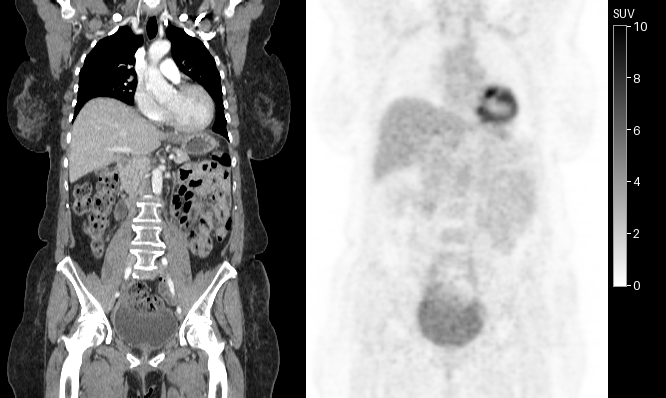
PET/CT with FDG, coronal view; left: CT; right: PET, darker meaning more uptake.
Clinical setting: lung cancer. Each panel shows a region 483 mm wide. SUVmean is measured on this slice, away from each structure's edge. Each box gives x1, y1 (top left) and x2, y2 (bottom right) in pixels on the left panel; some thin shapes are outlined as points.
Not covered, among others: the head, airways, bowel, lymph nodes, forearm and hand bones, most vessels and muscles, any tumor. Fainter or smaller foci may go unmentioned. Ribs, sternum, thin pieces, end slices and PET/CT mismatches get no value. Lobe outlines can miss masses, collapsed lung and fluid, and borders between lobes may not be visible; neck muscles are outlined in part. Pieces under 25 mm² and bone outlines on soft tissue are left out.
The plane lies in the middle of the trunk.
Structures:
- Urinary bladder: x1=112 y1=308 x2=176 y2=348; peak SUV 5.5 in this picture
- Liver: x1=68 y1=98 x2=167 y2=181; SUVmean 2.9
- Left lower lobe: x1=213 y1=128 x2=228 y2=140
- Right lower lobe: outline 80,96 89,96 90,98 86,99 73,117 73,115 75,114 76,101 77,98 79,98 and x1=120 y1=99 x2=125 y2=102
- Right middle lobe: x1=77 y1=79 x2=135 y2=104; SUVmean 0.7
- Left upper lobe: outline 169,24 184,30 187,36 201,41 207,52 212,56 219,75 225,127 213,127 216,119 216,103 214,99 201,83 185,74 175,63 171,52 171,41 166,33; SUVmean 0.6
- Right upper lobe: x1=79 y1=26 x2=141 y2=82; SUVmean 0.6
- Pancreas: x1=125 y1=160 x2=147 y2=179 and x1=172 y1=148 x2=188 y2=164; SUVmean 2.3
- Stomach: x1=172 y1=133 x2=215 y2=155; SUVmean 1.8
- Myocardium: outline 183,84 203,86 213,99 213,119 205,129 185,132 184,130 175,129 169,123 167,107 173,109 178,121 187,128 201,126 209,115 208,101 201,91 189,89 182,95 177,93 178,88; SUVmean 4.0
- Right atrium: x1=134 y1=86 x2=163 y2=121; SUVmean 2.0
- Left ventricle: x1=168 y1=90 x2=208 y2=127; SUVmean 4.9
- Right ventricle: x1=162 y1=113 x2=167 y2=121
- Aorta: x1=147 y1=68 x2=173 y2=102 and x1=149 y1=41 x2=170 y2=63 and x1=152 y1=167 x2=162 y2=194; SUVmean 2.4
- Left iliac artery: x1=168 y1=276 x2=174 y2=296 and x1=161 y1=257 x2=167 y2=266
- Left external iliac artery: x1=176 y1=306 x2=180 y2=313
- Right iliac artery: x1=123 y1=267 x2=130 y2=279 and x1=115 y1=291 x2=119 y2=296
- Left iliac vein: x1=155 y1=261 x2=165 y2=277
- Left external iliac vein: x1=176 y1=312 x2=182 y2=318
- Right iliac vein: x1=125 y1=253 x2=133 y2=267 and x1=111 y1=297 x2=114 y2=303
- Inferior vena cava: x1=133 y1=175 x2=141 y2=192
- Portal and splenic vein: x1=108 y1=148 x2=131 y2=153 and x1=169 y1=154 x2=173 y2=159
- Pulmonary artery: x1=158 y1=58 x2=178 y2=82; SUVmean 2.4
- Left gluteus medius: x1=224 y1=278 x2=239 y2=329; SUVmean 0.9
- Right gluteus medius: x1=46 y1=272 x2=66 y2=331; SUVmean 0.8
- Left gluteus minimus: x1=213 y1=285 x2=226 y2=331; SUVmean 0.8
- Right gluteus minimus: x1=63 y1=280 x2=78 y2=328; SUVmean 0.8
- Left iliopsoas: x1=164 y1=222 x2=218 y2=311; SUVmean 1.1
- Right iliopsoas: outline 129,210 132,213 129,220 131,237 127,260 122,270 121,281 110,295 107,309 101,309 98,300 81,281 76,265 86,274 101,275 106,248; SUVmean 1.1
- Left ilium and acetabulum: outline 223,261 227,261 229,266 235,270 235,273 234,277 228,277 221,282 215,291 209,306 210,324 195,324 191,328 185,329 182,334 184,344 180,344 179,332 183,319 197,298 213,281; SUVmean 1.1
- Left pubic bone: x1=150 y1=353 x2=163 y2=367
- Right ilium and acetabulum: outline 66,255 69,255 80,281 97,300 102,313 107,319 110,329 109,343 106,343 104,329 101,329 97,324 83,324 79,320 82,306 75,283 61,269 56,269 59,261; SUVmean 1.1
- Right pubic bone: x1=126 y1=353 x2=138 y2=367
- Left clavicle: x1=179 y1=13 x2=186 y2=22
- Right clavicle: x1=113 y1=13 x2=120 y2=22
- Left femur: x1=186 y1=323 x2=226 y2=397; SUVmean 0.8
- Right femur: x1=59 y1=319 x2=103 y2=397; SUVmean 0.8
- Left humerus: x1=225 y1=0 x2=241 y2=16
- Right humerus: x1=57 y1=0 x2=74 y2=18; SUVmean 0.9
- Vertebrae (parts of five levels): x1=143 y1=0 x2=158 y2=8 and x1=143 y1=195 x2=151 y2=196 and x1=133 y1=203 x2=160 y2=221 and x1=131 y1=225 x2=163 y2=247 and x1=130 y1=250 x2=163 y2=269; SUVmean 1.9
- Right ribs: x1=108 y1=26 x2=117 y2=35 and x1=90 y1=39 x2=95 y2=46 and x1=81 y1=54 x2=85 y2=61 and x1=75 y1=68 x2=79 y2=74 and x1=73 y1=84 x2=77 y2=91 and x1=72 y1=99 x2=75 y2=106 and x1=68 y1=115 x2=72 y2=121 and x1=67 y1=133 x2=70 y2=142 and x1=64 y1=158 x2=67 y2=166 and x1=64 y1=180 x2=67 y2=189
- Left ribs: x1=185 y1=28 x2=194 y2=35 and x1=204 y1=41 x2=208 y2=48 and x1=215 y1=56 x2=218 y2=63 and x1=219 y1=71 x2=223 y2=78 and x1=221 y1=86 x2=224 y2=93 and x1=223 y1=99 x2=227 y2=108 and x1=225 y1=113 x2=229 y2=121 and x1=228 y1=131 x2=231 y2=142 and x1=232 y1=158 x2=234 y2=166 and x1=232 y1=182 x2=235 y2=189
Increased uptake in or close to the urinary bladder lies at x1=113 y1=300 x2=173 y2=343, x1=135 y1=308 x2=143 y2=318 and x1=140 y1=340 x2=155 y2=344; brightest of these: peak SUV 5.7 in this picture.